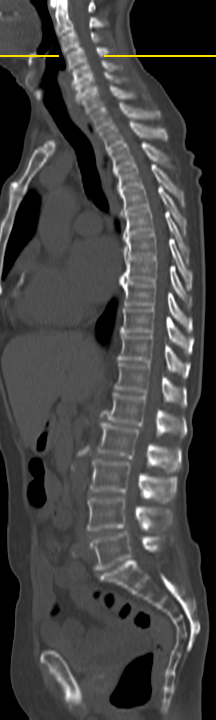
The yellow line on this side view shows where the following axial slice lies.
The line runs through the body of C4.
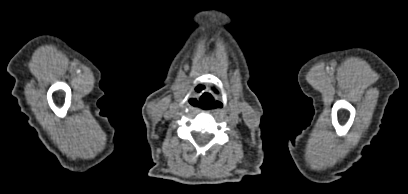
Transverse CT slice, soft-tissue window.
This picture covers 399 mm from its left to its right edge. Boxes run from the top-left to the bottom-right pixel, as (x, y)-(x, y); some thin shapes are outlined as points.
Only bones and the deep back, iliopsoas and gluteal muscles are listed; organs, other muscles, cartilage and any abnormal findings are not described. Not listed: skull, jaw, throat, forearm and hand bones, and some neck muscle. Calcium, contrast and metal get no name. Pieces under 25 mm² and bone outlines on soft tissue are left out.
[{"structure": "C4 vertebra", "location": "(179, 113)-(227, 153)"}, {"structure": "left humerus", "location": "(332, 100)-(354, 136)"}, {"structure": "right humerus", "location": "(47, 82)-(70, 118)"}]